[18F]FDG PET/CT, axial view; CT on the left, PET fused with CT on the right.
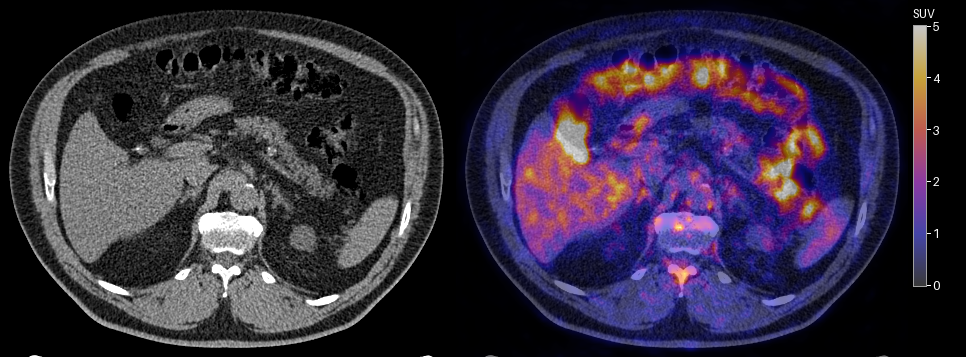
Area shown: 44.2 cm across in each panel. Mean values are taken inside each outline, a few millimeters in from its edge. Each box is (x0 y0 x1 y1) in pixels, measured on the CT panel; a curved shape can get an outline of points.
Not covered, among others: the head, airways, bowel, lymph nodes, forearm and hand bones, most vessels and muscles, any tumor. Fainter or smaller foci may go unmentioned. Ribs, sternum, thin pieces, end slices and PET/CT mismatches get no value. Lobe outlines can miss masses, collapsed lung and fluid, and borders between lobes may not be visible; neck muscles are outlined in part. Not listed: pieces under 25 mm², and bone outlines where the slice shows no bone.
Abdomen.
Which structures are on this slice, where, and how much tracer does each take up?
Structures:
- Left adrenal gland: (269 183 291 209)
- Right adrenal gland: (180 186 202 203)
- Left kidney: (292 229 313 249)
- Liver: (60 112 207 262); SUVmean about 2.3 away from the focus
- Pancreas: outline 248,115 267,116 276,121 285,130 285,140 294,147 296,156 316,166 322,179 331,184 330,196 312,196 292,179 288,167 264,139 251,134 242,137 229,134 234,129 235,118; SUVmean about 1.2, below the liver
- Spleen: (338 198 397 266); SUVmean about 1.6, below the liver
- Stomach: (177 95 231 123); SUVmean about 1.2; within 1 cm of its outline or inside it: peak SUV 4.2 in this picture
- Aorta: (229 183 257 209); SUVmean about 1.6, below the liver
- Inferior vena cava: (185 161 214 185); SUVmean about 1.4, below the liver
- Portal and splenic vein: (165 141 211 157) and (258 152 291 179); SUVmean about 1.8, below the liver
- Left deep back muscles: (231 275 305 326); SUVmean about 0.9
- Right deep back muscles: (141 275 219 323); SUVmean about 0.8
- Vertebrae (parts of two levels): (200 212 260 234) and (215 249 242 254) and (212 264 239 289)
- Right ribs: (44 173 54 199) and (175 269 189 279) and (98 280 127 294)
- Left ribs: (400 201 410 234) and (263 273 274 282) and (308 295 337 303)
There is a focus of increased uptake at the edge of the liver (peak over SUV 5, where the scale ends), at (99 115 132 163).
There is also increased uptake at (160 64 181 75), (351 129 365 151), (188 74 204 86) and (205 65 217 78) (highest among them: peak over SUV 5, where the scale ends), outside the named organs. Uptake is also increased at (308 132 341 200) and (348 203 358 215) (highest among them: peak over SUV 5, where the scale ends).